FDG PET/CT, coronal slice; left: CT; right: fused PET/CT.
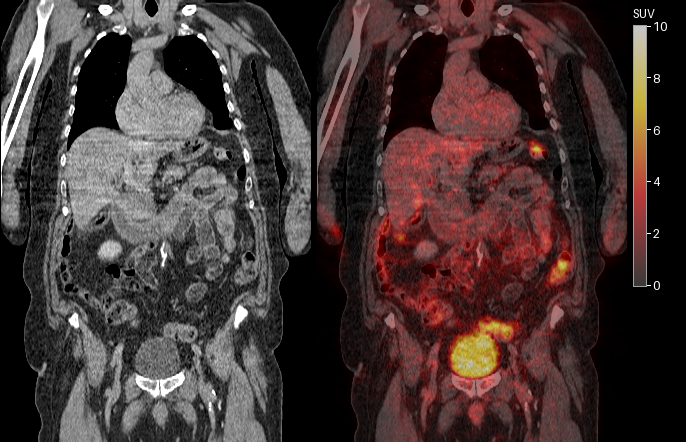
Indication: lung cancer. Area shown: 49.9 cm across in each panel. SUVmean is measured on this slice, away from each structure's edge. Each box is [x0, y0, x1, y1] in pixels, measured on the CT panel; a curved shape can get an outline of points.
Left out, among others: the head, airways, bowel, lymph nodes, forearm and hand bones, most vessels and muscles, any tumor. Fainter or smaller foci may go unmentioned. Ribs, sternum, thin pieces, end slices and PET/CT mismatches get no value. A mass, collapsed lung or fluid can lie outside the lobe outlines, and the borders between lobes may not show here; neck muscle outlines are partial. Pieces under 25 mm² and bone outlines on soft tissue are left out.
The plane lies in the middle of the trunk.
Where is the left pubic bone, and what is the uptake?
At [160, 371, 184, 396]; SUVmean 2.5.
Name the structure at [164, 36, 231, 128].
Left upper lobe, SUVmean 0.4.
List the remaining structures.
Right ventricle: [143, 110, 166, 139]; SUVmean 1.6
Main pulmonary artery: [150, 69, 170, 93]; SUVmean 1.7
Right kidney: [96, 240, 121, 259]
Right iliopsoas: [82, 328, 109, 385]; SUVmean 1.3
Right ilium: [68, 313, 78, 327]
Left clavicle: [183, 6, 195, 14]; SUVmean 0.6
Right clavicle: [99, 6, 111, 14]; SUVmean 0.5
Left external iliac or femoral vein: [192, 354, 201, 372]
Urinary bladder: [135, 339, 178, 377]; peak SUV 9.7 in this picture
Left ventricle: [157, 97, 198, 130]; SUVmean 2.0
Right external iliac or femoral artery: [112, 343, 123, 364]
Left femoral vein: [199, 376, 203, 385]
Stomach: [173, 137, 208, 162]; SUVmean 0.9
Right atrium: [115, 88, 146, 136]; SUVmean 1.5
Right pubic bone: [135, 375, 158, 396]; SUVmean 2.2
Portal and splenic vein: [120, 165, 148, 190] and [168, 178, 171, 183]; SUVmean 1.2
Left external iliac or femoral artery: [191, 343, 199, 355]
Right ribs: [112, 26, 125, 33] and [96, 32, 104, 38] and [84, 49, 89, 57] and [74, 67, 79, 74] and [71, 86, 76, 95] and [69, 105, 73, 115] and [65, 125, 69, 136] and [61, 155, 64, 164] and [61, 180, 64, 192] and [62, 206, 67, 214]
Right thyroid lobe: [134, 0, 149, 23]; SUVmean 1.6
Pancreas: [129, 191, 154, 220] and [166, 165, 184, 179]; SUVmean 1.4
Right lower lobe: outline 90,125 99,126 91,126 90,128 86,128 85,130 77,134 75,138 70,142 68,147 69,133 76,133 80,129 84,129 85,127 89,127 and [102, 125, 114, 128]
Liver: [65, 127, 181, 227]; SUVmean 2.1
Left iliopsoas: [205, 311, 234, 379]; SUVmean 1.2
Left ribs: [181, 24, 191, 33] and [197, 34, 205, 40] and [213, 51, 218, 57] and [220, 66, 225, 72] and [224, 82, 229, 93] and [228, 101, 232, 111] and [235, 118, 240, 128] and [244, 148, 248, 160] and [246, 176, 251, 188] and [249, 200, 253, 207]
Left ilium: [235, 305, 246, 327]; SUVmean 1.6
Right external iliac or femoral vein: [112, 354, 121, 394]
Right middle lobe: [70, 86, 123, 132]; SUVmean 0.3
Right upper lobe: [77, 34, 130, 87]; SUVmean 0.4
Right humerus: outline 41,0 47,0 51,4 51,10 43,30 42,55 2,162 2,125 21,69 37,33 37,7; SUVmean 0.8
Myocardium: outline 174,92 191,92 198,97 203,105 203,124 198,132 192,136 186,136 185,138 167,136 157,121 155,110 161,110 168,124 176,131 189,131 197,123 199,112 189,96 180,96 170,104 164,104 163,97; SUVmean 1.6
Aorta: [127, 49, 154, 106] and [160, 242, 167, 265]; SUVmean 1.7
Left thyroid lobe: [150, 0, 167, 23]
On PET there is increased uptake at [133, 318, 193, 377], in or next to the urinary bladder (peak SUV 9.7 in this picture).
A focus of increased uptake lies in the lower chest or upper abdomen, left of the midline, at [215, 142, 225, 153]; peak SUV 7.9 in this picture.
There is increased uptake outside the named organs at [233, 258, 252, 282], [80, 234, 87, 241], [119, 313, 124, 323] and [67, 221, 70, 227] (brightest of these: peak SUV 8.3 in this picture). Uptake is also increased at [185, 322, 198, 334] (peak SUV 6.6 in this picture).